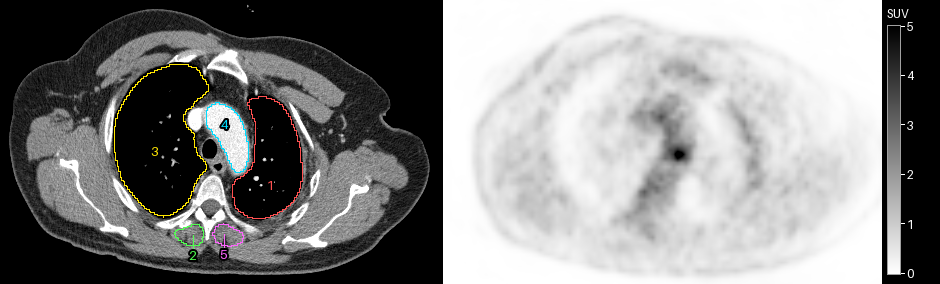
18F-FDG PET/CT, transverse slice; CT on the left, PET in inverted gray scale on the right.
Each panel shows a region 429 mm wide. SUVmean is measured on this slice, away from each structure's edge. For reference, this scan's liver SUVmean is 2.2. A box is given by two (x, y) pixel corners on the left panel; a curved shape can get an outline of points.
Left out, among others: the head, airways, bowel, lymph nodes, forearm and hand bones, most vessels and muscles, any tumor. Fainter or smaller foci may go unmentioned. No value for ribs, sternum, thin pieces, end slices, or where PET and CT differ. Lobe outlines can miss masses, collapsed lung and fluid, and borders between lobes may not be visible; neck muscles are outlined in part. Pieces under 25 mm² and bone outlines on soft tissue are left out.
Thoracic level.
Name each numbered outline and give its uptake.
1: left upper lobe, SUVmean 0.5, well below the liver
2: right deep back muscles, SUVmean 0.9
3: right upper lobe, SUVmean 0.4, well below the liver
4: aorta, SUVmean 2.3 outside the focus, similar to the liver
5: left deep back muscles, SUVmean 0.9
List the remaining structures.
Left scapula: outline (353, 184) (366, 185) (368, 188) (355, 194) (347, 211) (321, 233) (320, 237) (326, 245) (315, 246) (294, 240) (283, 242) (286, 236) (297, 240) (309, 237) (321, 229) (347, 206)
Right scapula: outline (61, 159) (77, 161) (79, 182) (84, 195) (103, 213) (109, 223) (125, 227) (125, 235) (101, 228) (103, 220) (100, 214) (79, 192) (75, 173) (63, 166)
Sternum: (209, 52)-(247, 84)
Vertebrae (parts of two levels): (197, 175)-(225, 203) and (195, 209)-(203, 215) and (215, 210)-(223, 217) and (197, 216)-(225, 238) and (180, 221)-(188, 226); SUVmean 2.5
Right ribs: (169, 55)-(182, 63) and (106, 106)-(113, 152) and (115, 181)-(137, 211) and (160, 200)-(196, 228)
Left ribs: (292, 107)-(313, 148) and (311, 172)-(319, 195) and (287, 204)-(306, 225) and (225, 204)-(235, 219)
There is a focus of increased uptake in the aorta (peak above SUV 5, the top of the scale), at (231, 149)-(241, 159).